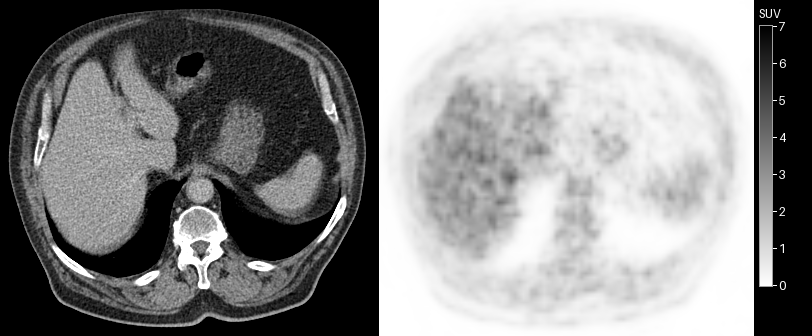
FDG PET/CT, transverse slice; CT on the left, PET in inverted gray scale on the right.
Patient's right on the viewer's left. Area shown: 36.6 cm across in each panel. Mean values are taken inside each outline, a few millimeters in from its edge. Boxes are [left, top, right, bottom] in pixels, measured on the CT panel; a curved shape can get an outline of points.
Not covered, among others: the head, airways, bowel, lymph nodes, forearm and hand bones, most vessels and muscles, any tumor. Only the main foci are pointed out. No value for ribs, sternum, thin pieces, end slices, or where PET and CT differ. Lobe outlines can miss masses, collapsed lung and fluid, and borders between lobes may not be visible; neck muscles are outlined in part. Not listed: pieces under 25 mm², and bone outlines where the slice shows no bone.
Level of the lung bases and upper abdomen.
The liver is at [41, 47, 179, 250], SUVmean 2.4. The left lower lobe is at outline 215,184 220,185 243,215 261,224 297,227 316,221 327,213 331,215 325,226 293,254 279,258 257,257 247,254 227,227 220,191, SUVmean 0.1, well below the liver. The right lower lobe is at outline 167,182 180,186 169,207 165,241 156,261 142,271 128,275 95,271 73,260 53,238 49,219 60,238 73,250 93,258 109,255 143,229 149,215 150,198, SUVmean 0.2, well below the liver. Spleen, [255, 153, 322, 214], SUVmean 1.5, below the liver. The stomach is at [214, 104, 263, 174] and [166, 53, 209, 95], SUVmean 1.0, below the liver. The aorta is at [186, 178, 213, 203], SUVmean 1.9, below the liver. The inferior vena cava is at [147, 158, 165, 167]. Portal and splenic vein: [126, 108, 134, 120]. Left deep back muscles [210, 259, 273, 300]: SUVmean 1.1. The right deep back muscles are at [134, 268, 194, 307], SUVmean 1.1. Vertebrae (parts of two levels) [174, 207, 225, 269] and outline 212,253 214,255 220,253 220,255 206,265 208,287 200,287 197,267 193,263 183,263 183,259 193,256 202,261: SUVmean 1.7. Right ribs at [35, 131, 46, 164] and [52, 244, 91, 277] and [135, 272, 157, 284]. Left ribs: [326, 104, 337, 120] and [318, 195, 345, 241] and [249, 262, 274, 271].